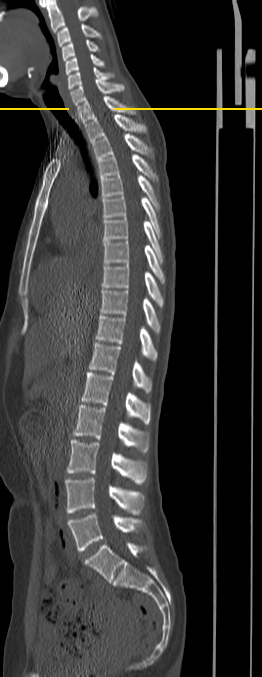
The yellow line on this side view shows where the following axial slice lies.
The line crosses the T1 vertebral body.
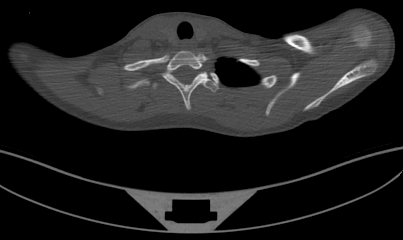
Axial CT, bone window.
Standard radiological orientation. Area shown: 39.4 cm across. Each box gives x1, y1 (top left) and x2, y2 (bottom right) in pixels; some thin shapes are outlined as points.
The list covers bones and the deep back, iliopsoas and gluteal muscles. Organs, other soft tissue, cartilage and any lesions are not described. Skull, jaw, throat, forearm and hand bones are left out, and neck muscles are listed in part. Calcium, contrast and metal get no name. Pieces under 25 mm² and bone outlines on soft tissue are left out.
The T1 vertebra is at outline 179,51 192,52 202,65 198,68 179,65 169,72 184,85 189,85 195,77 202,82 189,94 189,108 184,104 179,89 161,74. The part of T2 is at x1=196 y1=72 x2=218 y2=91. The left 1st rib is at x1=239 y1=59 x2=258 y2=65. Left 2nd rib at x1=263 y1=75 x2=275 y2=87 and x1=209 y1=73 x2=218 y2=82. Right 1st rib at x1=124 y1=56 x2=168 y2=70. Right 2nd rib: x1=129 y1=80 x2=149 y2=87. The left clavicle is at x1=284 y1=35 x2=318 y2=54. The left humerus is at x1=349 y1=24 x2=373 y2=52. The left scapula is at outline 371,48 376,64 370,73 337,88 317,105 306,109 361,61 359,53 and x1=267 y1=74 x2=299 y2=113 and x1=316 y1=45 x2=341 y2=57. The left deep back muscles are at x1=192 y1=89 x2=220 y2=111. The right deep back muscles are at x1=153 y1=85 x2=180 y2=108.